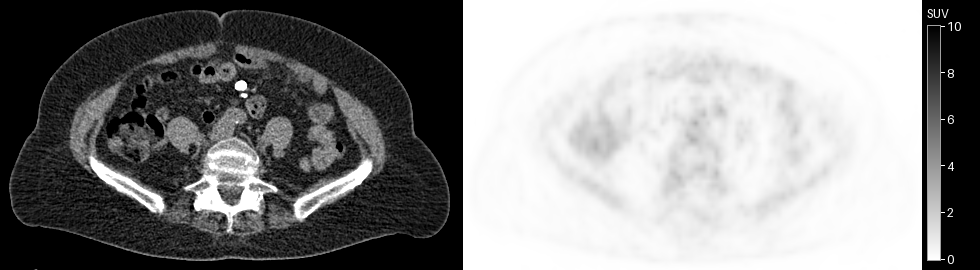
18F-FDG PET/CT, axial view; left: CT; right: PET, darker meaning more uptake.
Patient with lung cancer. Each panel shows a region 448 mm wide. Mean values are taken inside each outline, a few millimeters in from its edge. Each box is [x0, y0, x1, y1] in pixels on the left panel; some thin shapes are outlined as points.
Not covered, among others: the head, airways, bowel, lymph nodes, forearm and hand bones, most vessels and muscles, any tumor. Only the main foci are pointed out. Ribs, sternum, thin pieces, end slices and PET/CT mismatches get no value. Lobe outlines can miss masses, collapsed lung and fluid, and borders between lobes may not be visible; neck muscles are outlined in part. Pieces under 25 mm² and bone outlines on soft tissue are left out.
Lower abdomen, at the iliac crests.
Structures:
- Left common iliac artery: [237, 113, 245, 124]
- Left paraspinal muscles: [237, 210, 287, 235]; mean SUV 0.7
- Right paraspinal muscles: [169, 202, 224, 233]; mean SUV 0.6
- Left psoas muscle: [261, 119, 291, 152]; mean SUV 0.8
- Right psoas muscle: [168, 119, 200, 152]; mean SUV 0.6
- Left iliac bone: outline 366,157 371,159 371,169 361,183 322,201 302,220 297,220 294,204 298,197 345,176; mean SUV 1.2
- Right iliac bone: outline 91,151 94,158 106,167 162,197 162,213 152,212 130,193 100,178 89,164; mean SUV 1.3
- Sacrum: [195, 198, 201, 209]
- Vertebrae (parts of two levels): [208, 137, 257, 163] and outline 211,164 250,167 258,179 275,190 258,194 253,199 254,208 235,212 229,225 223,211 202,207 208,199 206,193 187,189 206,173; mean SUV 1.5